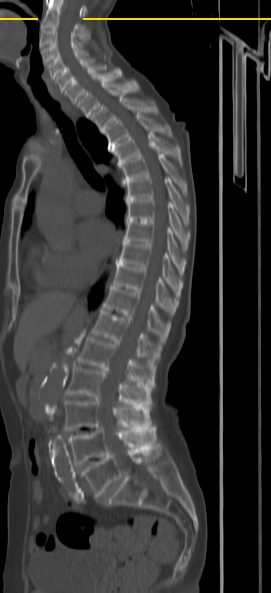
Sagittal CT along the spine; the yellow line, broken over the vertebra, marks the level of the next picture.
The line runs through the body of C2.
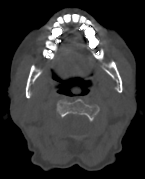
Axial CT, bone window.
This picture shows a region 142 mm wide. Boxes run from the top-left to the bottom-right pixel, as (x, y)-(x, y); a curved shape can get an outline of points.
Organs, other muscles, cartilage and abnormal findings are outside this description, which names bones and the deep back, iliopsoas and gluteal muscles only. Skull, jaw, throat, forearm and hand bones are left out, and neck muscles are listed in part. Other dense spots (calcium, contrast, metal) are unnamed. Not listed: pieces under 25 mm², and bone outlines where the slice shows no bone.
[{"structure": "C2 vertebra", "location": "(57, 100)-(99, 120)"}]